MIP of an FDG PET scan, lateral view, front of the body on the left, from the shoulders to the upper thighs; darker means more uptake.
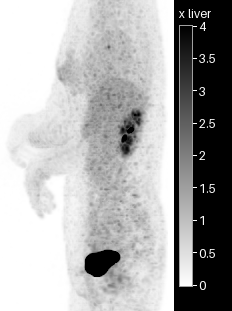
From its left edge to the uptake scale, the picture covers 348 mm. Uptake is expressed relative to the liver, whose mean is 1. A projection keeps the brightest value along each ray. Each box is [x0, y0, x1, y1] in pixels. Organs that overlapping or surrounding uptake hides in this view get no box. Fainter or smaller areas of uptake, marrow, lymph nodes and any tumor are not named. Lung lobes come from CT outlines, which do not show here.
[{"structure": "urinary bladder", "location": "[81, 249, 119, 277]", "uptake": "peak above 4 times the liver's mean, the top of the scale"}, {"structure": "kidney region", "location": "[106, 101, 145, 162]", "uptake": "peak above 4 times the liver's mean, the top of the scale"}]
There is also increased uptake at [109, 249, 120, 262] on this projection (peak above 4 times the liver's mean, the top of the scale).